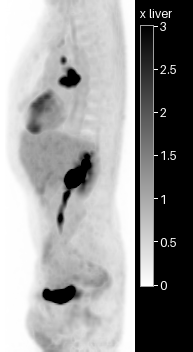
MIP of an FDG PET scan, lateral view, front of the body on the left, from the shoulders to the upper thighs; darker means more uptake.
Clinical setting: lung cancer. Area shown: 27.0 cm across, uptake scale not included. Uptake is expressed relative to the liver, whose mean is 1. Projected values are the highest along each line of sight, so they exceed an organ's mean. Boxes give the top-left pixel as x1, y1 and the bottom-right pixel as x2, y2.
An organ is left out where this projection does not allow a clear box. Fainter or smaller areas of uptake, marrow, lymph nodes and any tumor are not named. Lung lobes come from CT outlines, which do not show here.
The heart is at x1=24 y1=79 x2=76 y2=135, peak uptake 2.4 times the liver's mean. Urinary bladder x1=42 y1=284 x2=79 y2=305: peak above 3 times the liver's mean, the top of the scale. Kidney region, x1=62 y1=144 x2=101 y2=197, peak above 3 times the liver's mean, the top of the scale.
A focus of increased uptake lies at the level of the chest, at x1=57 y1=66 x2=81 y2=87; peak above 3 times the liver's mean, the top of the scale. A focus of increased uptake lies at the level of the chest, at x1=61 y1=56 x2=67 y2=65; peak uptake 2.8 times the liver's mean.
There is also increased uptake at x1=57 y1=175 x2=79 y2=227 on this projection (peak above 3 times the liver's mean, the top of the scale).